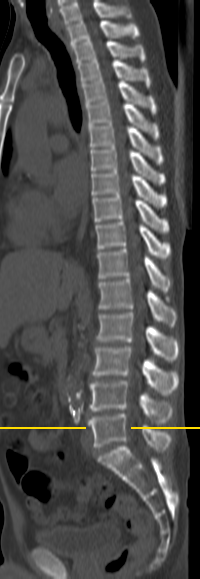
Sagittal CT along the spine; the yellow line, broken over the vertebra, marks the level of the next picture.
The line runs through the body of L5.
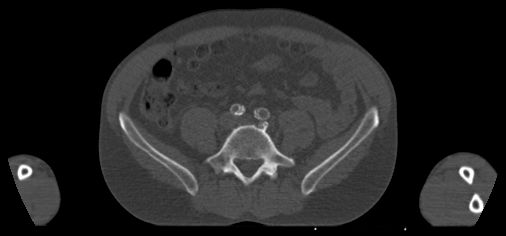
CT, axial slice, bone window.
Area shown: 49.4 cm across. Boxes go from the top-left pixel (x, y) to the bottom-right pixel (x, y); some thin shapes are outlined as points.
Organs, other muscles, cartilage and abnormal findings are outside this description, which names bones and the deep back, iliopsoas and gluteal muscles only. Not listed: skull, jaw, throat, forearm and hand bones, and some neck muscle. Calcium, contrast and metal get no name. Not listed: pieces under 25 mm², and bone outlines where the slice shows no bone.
L5: (207, 122) to (293, 184). Left iliac bone at outline (373, 105) (378, 111) (378, 124) (358, 146) (328, 170) (307, 195) (303, 195) (300, 184) (305, 174) (348, 141). The right iliac bone is at outline (122, 110) (154, 148) (193, 174) (198, 184) (195, 195) (191, 195) (167, 167) (128, 138) (120, 127) (119, 113). The left paraspinal muscles are at (253, 182) to (299, 215). Right paraspinal muscles: (197, 176) to (242, 215). Left gluteus medius: outline (367, 139) (370, 139) (369, 152) (353, 172) (335, 186) (320, 187) (320, 180). Right gluteus medius at outline (128, 143) (170, 171) (178, 179) (179, 187) (170, 187) (143, 169) (130, 155). The left psoas muscle is at (279, 110) to (312, 149). Left iliacus muscle at outline (351, 127) (355, 127) (341, 146) (319, 161) (308, 161) (322, 143) (343, 134). The right psoas muscle is at (182, 108) to (216, 150). The right iliacus muscle is at outline (140, 128) (178, 148) (186, 156) (187, 161) (179, 161) (154, 147) (143, 136).